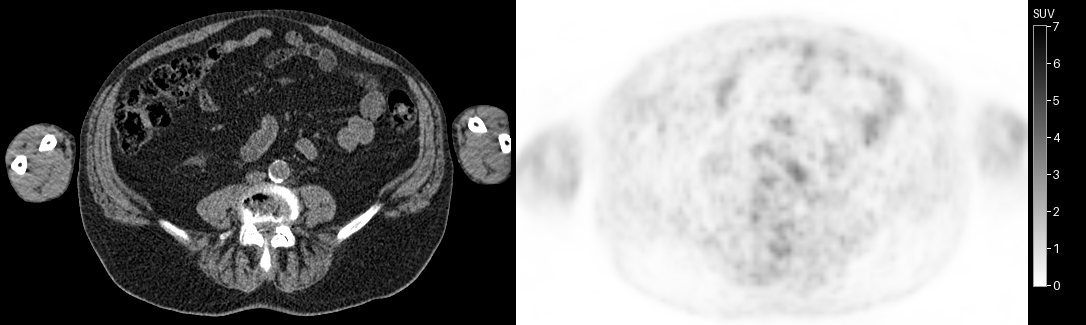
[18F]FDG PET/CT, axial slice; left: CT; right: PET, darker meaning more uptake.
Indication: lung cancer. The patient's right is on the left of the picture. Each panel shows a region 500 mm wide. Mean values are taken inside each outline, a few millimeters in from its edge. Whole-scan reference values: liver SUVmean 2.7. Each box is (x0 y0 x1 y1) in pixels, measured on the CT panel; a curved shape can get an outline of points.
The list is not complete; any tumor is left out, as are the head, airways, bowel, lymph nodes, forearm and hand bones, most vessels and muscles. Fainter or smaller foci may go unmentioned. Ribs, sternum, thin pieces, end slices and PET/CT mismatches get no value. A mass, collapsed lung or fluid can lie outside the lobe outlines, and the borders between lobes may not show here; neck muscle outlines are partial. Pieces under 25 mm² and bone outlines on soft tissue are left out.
Lower abdomen, at the iliac crests.
On this slice:
Right kidney: (189 158 200 163)
Aorta: (268 159 288 181); SUVmean 2.9, similar to the liver
Inferior vena cava: (248 172 265 181)
Left deep back muscles: (275 245 331 289); SUVmean 1.0
Right deep back muscles: (201 245 259 289); SUVmean 1.1
Left psoas: (301 185 333 223); SUVmean 1.0
Right psoas: (200 185 237 224); SUVmean 0.9
Left ilium: outline 374,204 380,204 379,209 367,223 342,240 335,240 341,228 367,212; SUVmean 0.8
Right ilium: (158 219 190 243)
Vertebrae (parts of two levels): (277 187 297 218) and outline 246,210 271,215 277,221 254,221 253,226 256,231 245,238 245,243 240,243 240,230 and (277 225 294 244) and (220 232 230 238) and (248 233 262 244) and (271 235 287 246) and (261 255 270 269)